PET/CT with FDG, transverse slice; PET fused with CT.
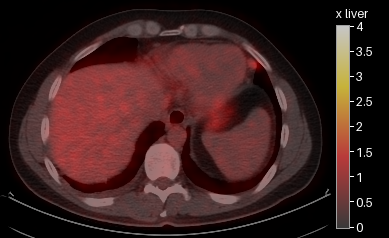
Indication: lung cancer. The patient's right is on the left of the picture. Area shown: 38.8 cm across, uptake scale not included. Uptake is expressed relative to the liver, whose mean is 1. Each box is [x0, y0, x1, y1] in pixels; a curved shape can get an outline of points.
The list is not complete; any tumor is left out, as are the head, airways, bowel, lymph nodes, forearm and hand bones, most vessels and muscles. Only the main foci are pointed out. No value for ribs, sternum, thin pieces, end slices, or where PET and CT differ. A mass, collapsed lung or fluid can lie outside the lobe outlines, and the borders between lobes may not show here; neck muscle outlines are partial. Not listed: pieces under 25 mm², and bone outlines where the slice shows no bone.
Level of the lung bases and upper abdomen.
The liver is at [51, 66, 164, 178], mean uptake on this slice 1.0 times the whole liver's mean. Left lower lobe at outline 262,87 272,88 280,110 279,146 271,165 256,184 243,191 222,193 198,186 184,169 183,151 186,140 190,160 209,178 244,181 260,174 270,163 276,145 277,116 272,99. Right lower lobe: outline 158,121 164,125 164,132 146,149 133,177 123,186 107,192 84,192 71,186 65,178 66,176 80,183 92,184 120,174 130,164 139,138 149,126. The right middle lobe is at [72, 38, 137, 69], mean uptake 0.3 times the liver's. Left upper lobe at [254, 65, 271, 86]. Spleen [202, 107, 269, 177]: mean uptake 0.6 times the liver's. The myocardium is at [189, 46, 246, 108]. Left ventricle [206, 52, 239, 92]: mean uptake 0.5 times the liver's. Right ventricle, [160, 44, 221, 81], mean uptake 0.7 times the liver's. Aorta [167, 126, 185, 146]: mean uptake 0.7 times the liver's. Inferior vena cava, [142, 97, 167, 120], mean uptake 0.7 times the liver's. The left deep back muscles are at [168, 196, 213, 215], mean uptake 0.3 times the liver's. Right deep back muscles, [116, 196, 159, 217], mean uptake 0.3 times the liver's. The sternum is at [161, 30, 178, 35]. The vertebra is at [145, 145, 178, 179] and [144, 185, 189, 201], mean uptake 0.6 times the liver's. Right ribs: [75, 45, 95, 60] and [49, 77, 60, 98] and [42, 118, 47, 141] and [45, 159, 58, 181] and [84, 198, 113, 205]. The left ribs are at [248, 48, 270, 70] and [275, 88, 286, 110] and [281, 125, 287, 146] and [256, 165, 275, 192] and [209, 194, 237, 203].